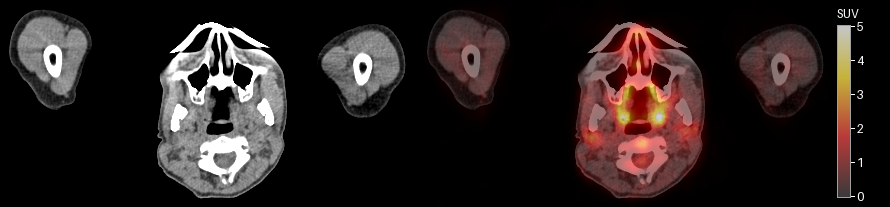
[18F]FDG PET/CT, axial slice; left: CT; right: fused PET/CT.
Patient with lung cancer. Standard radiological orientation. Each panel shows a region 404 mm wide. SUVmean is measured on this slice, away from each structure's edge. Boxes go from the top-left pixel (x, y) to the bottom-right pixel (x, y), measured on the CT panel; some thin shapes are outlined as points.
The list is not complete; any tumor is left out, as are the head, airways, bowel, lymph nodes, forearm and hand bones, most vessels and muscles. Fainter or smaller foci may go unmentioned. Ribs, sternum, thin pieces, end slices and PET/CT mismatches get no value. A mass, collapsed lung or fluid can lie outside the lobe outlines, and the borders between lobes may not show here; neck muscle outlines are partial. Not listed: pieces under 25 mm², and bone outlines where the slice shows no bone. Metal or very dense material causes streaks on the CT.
Level of the upper cervical spine.
On this slice:
- Left humerus: (354, 52) to (371, 84); SUVmean 0.4
- Right humerus: (44, 44) to (61, 76); SUVmean 0.3
- Cervical vertebra: (200, 137) to (248, 182); SUVmean 2.0
Focal uptake at the level of the upper neck, left of the midline, in front of the spine, at (228, 83) to (248, 125): peak above SUV 5, the top of the scale. A focus of increased uptake lies at the level of the upper neck, right of the midline, in front of the spine, at (198, 85) to (214, 124); peak SUV 4.6 in this picture.